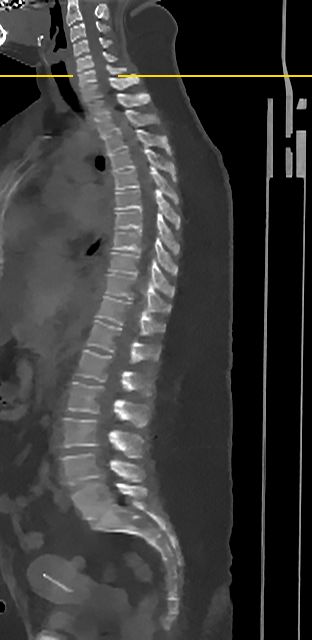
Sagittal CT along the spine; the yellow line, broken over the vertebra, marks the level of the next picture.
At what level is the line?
The slice is at C6.
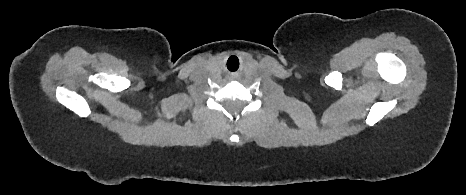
Transverse CT slice, soft-tissue window.
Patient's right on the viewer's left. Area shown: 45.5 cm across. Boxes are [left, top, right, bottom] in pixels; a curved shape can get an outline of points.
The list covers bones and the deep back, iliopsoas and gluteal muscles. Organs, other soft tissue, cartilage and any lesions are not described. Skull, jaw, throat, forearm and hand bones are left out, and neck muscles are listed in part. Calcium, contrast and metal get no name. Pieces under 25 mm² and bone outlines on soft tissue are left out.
C6 vertebra: [207, 80, 259, 99] and [208, 105, 222, 111] and [246, 106, 259, 110]. The part of C7 is at [230, 132, 239, 142] and [248, 99, 261, 105] and [207, 99, 219, 105]. Left clavicle at [323, 71, 341, 87]. Right clavicle: [94, 74, 132, 91]. The left humerus is at [374, 49, 408, 87]. Left scapula: [365, 102, 394, 127]. The right scapula is at [56, 68, 92, 121]. Left deep back muscles (part) at [241, 113, 268, 139]. Right deep back muscles (part) at [196, 112, 226, 137].